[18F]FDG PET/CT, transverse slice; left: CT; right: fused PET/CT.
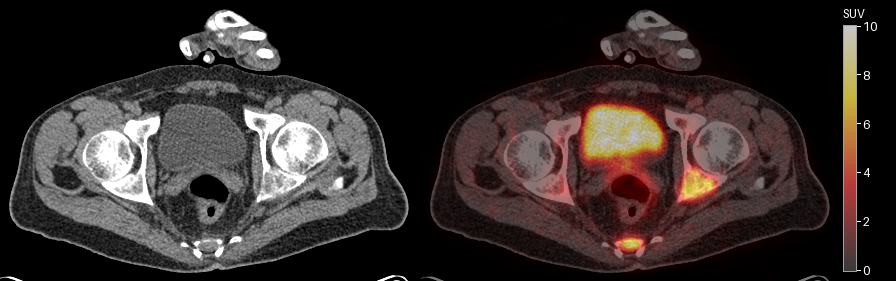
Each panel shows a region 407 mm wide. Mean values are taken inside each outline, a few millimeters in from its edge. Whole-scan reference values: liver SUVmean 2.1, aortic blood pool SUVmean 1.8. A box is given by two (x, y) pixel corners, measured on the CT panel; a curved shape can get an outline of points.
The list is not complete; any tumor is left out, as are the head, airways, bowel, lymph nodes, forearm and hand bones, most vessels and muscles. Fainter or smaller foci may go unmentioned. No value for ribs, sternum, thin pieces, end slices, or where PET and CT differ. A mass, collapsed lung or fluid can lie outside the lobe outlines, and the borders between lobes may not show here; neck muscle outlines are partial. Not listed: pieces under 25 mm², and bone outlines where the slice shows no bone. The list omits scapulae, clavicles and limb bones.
Pelvis.
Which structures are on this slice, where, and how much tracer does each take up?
[{"structure": "left iliac or femoral artery", "location": "(274, 96)-(282, 104)"}, {"structure": "right iliac or femoral artery", "location": "(123, 102)-(132, 109)"}, {"structure": "left iliac or femoral vein", "location": "(265, 100)-(275, 110)"}, {"structure": "right iliac or femoral vein", "location": "(131, 105)-(141, 115)"}, {"structure": "left gluteus maximus", "location": "outline (363, 190) (370, 191) (370, 198) (346, 212) (303, 222) (264, 246) (245, 244) (246, 236) (256, 225) (291, 206)", "uptake": "SUVmean 0.6"}, {"structure": "right gluteus maximus", "location": "outline (49, 196) (105, 200) (118, 205) (167, 234) (178, 243) (184, 255) (181, 258) (166, 255) (113, 230) (71, 218) (54, 209) (49, 204)", "uptake": "SUVmean 0.7"}, {"structure": "right gluteus medius", "location": "(33, 133)-(72, 193)", "uptake": "SUVmean 0.7"}, {"structure": "left gluteus minimus", "location": "(339, 133)-(344, 152)"}, {"structure": "right gluteus minimus", "location": "outline (68, 139) (73, 164) (95, 183) (95, 187) (80, 181) (63, 167) (60, 154)"}, {"structure": "left iliopsoas", "location": "(283, 94)-(322, 118)", "uptake": "SUVmean 0.7"}, {"structure": "right iliopsoas", "location": "(85, 100)-(122, 122)", "uptake": "SUVmean 0.6"}, {"structure": "left hip bone", "location": "outline (243, 110) (278, 114) (284, 119) (267, 137) (267, 145) (283, 166) (304, 176) (298, 185) (257, 201) (263, 173) (260, 139) (246, 124)", "uptake": "SUVmean 1.5 away from the focus"}, {"structure": "right hip bone", "location": "(102, 116)-(159, 204)", "uptake": "SUVmean 1.5"}, {"structure": "sacrum", "location": "(194, 239)-(222, 256) and (230, 236)-(239, 242)", "uptake": "overlapped by the focus"}]
There is a focus of increased uptake at the edge of the sacrum (peak SUV 8.5 in this picture), at (198, 237)-(220, 249). There is a focus of increased uptake in the left hip bone (peak SUV 7.3 in this picture), at (259, 168)-(293, 199).
There is increased uptake at (162, 104)-(242, 171) (peak above SUV 10, the top of the scale).